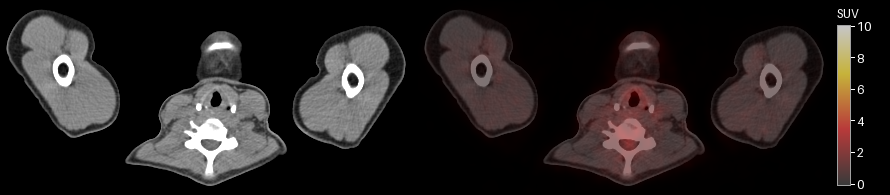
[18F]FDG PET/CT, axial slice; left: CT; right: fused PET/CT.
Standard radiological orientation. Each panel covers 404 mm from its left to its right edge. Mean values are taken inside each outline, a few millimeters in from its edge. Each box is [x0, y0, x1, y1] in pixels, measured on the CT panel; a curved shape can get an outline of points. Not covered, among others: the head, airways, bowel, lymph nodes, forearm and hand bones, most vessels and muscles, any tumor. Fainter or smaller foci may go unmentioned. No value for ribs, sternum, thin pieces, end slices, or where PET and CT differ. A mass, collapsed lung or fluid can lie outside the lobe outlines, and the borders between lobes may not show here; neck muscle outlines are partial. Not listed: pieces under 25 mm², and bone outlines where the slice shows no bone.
The slice passes through the middle of the neck.
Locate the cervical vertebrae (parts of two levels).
At [209, 119, 221, 126] and outline 191,123 197,127 207,126 212,132 224,127 227,130 225,138 236,139 234,148 222,149 214,156 210,172 206,171 208,158 199,149 185,145 191,138 185,132 197,132.
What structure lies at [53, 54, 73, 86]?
Right humerus, mean SUV 0.4.
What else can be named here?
Left paraspinal muscles (part): [216, 153, 233, 169]
Right paraspinal muscles (part): [185, 156, 201, 167]
Left humerus: [342, 63, 363, 97]; mean SUV 0.5